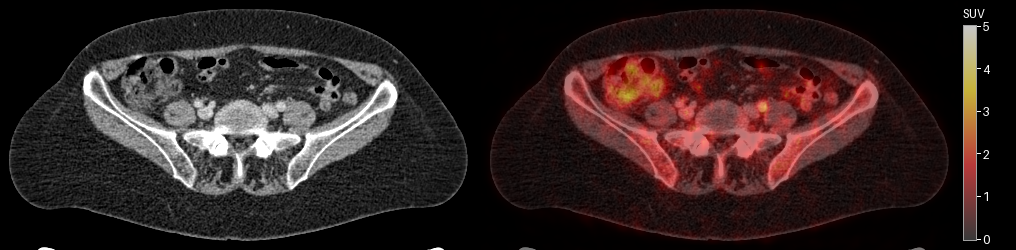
[18F]FDG PET/CT, transverse slice; left: CT; right: fused PET/CT.
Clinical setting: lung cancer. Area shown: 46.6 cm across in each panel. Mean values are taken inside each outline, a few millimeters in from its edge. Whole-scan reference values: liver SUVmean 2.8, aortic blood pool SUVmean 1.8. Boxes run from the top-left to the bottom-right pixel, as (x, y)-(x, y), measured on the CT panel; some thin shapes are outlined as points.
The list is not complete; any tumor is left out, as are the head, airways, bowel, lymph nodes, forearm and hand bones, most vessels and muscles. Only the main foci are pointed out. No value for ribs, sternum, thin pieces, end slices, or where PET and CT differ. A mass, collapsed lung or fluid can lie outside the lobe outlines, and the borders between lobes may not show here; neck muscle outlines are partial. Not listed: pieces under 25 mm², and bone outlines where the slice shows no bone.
The slice passes through the pelvis.
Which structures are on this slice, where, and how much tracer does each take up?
The left iliac artery is at (276, 101)-(284, 111). The right iliac artery is at (193, 99)-(203, 106). The left iliac vein is at (262, 104)-(278, 118). Right iliac vein: (198, 107)-(212, 118). The left deep back muscles are at (247, 162)-(281, 194), SUVmean 0.6. Right deep back muscles, (198, 158)-(234, 194), SUVmean 0.6. Left gluteus medius outline (384, 110) (389, 112) (389, 121) (377, 137) (327, 168) (316, 171) (316, 162) (330, 147): SUVmean 0.6. Right gluteus medius outline (87, 101) (143, 136) (164, 156) (167, 168) (161, 168) (99, 129) (85, 111): SUVmean 0.7. Left iliopsoas, (282, 101)-(363, 131), SUVmean 1.1. The right psoas is at (165, 101)-(194, 126), SUVmean 1.0. Right iliacus: (122, 107)-(163, 126). The left ilium is at outline (384, 79) (395, 87) (397, 97) (394, 103) (328, 144) (310, 165) (306, 178) (288, 189) (288, 164) (304, 148) (305, 136) (335, 129) (349, 121) (372, 100), SUVmean 1.6. The right ilium is at outline (90, 70) (100, 73) (110, 98) (131, 118) (154, 129) (175, 133) (178, 146) (195, 169) (192, 188) (173, 175) (175, 173) (164, 153) (146, 135) (85, 94) (84, 79), SUVmean 1.4. The sacrum is at (236, 124)-(300, 154) and (184, 124)-(235, 151), SUVmean 1.3. The vertebra is at (215, 152)-(226, 155).